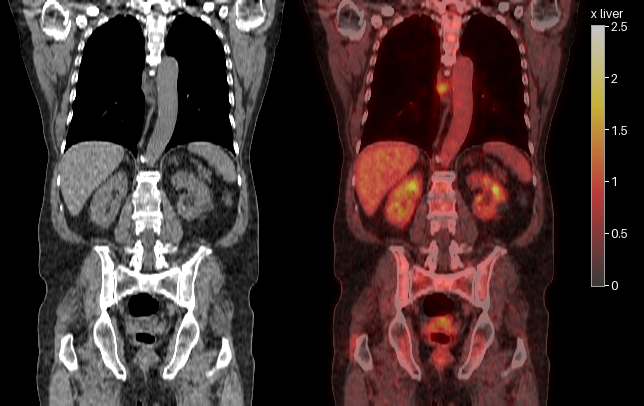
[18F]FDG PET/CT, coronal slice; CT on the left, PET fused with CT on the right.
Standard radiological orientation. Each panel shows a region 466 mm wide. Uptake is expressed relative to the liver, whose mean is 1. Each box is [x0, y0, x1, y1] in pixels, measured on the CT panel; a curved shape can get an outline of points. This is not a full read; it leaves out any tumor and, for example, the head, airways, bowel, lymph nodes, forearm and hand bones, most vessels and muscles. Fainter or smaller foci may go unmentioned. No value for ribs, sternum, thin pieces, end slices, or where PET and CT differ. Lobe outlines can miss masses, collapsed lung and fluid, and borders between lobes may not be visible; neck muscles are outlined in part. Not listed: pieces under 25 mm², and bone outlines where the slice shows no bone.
The plane lies in the back part of the trunk.
Anatomy and uptake:
- Left adrenal gland: [170, 156, 176, 165]
- Right adrenal gland: [126, 156, 129, 161]
- Left kidney: [172, 172, 212, 218]; mean uptake 1.1 times the liver's
- Right kidney: [90, 172, 127, 227]; mean uptake 1.2 times the liver's
- Liver: [61, 141, 123, 214]; mean uptake on this slice 1.0 times the whole liver's mean
- Left lower lobe: [166, 66, 234, 152]; mean uptake 0.2 times the liver's
- Right lower lobe: [65, 66, 143, 155]; mean uptake 0.2 times the liver's
- Left upper lobe: [166, 16, 227, 86]; mean uptake 0.1 times the liver's
- Right upper lobe: [78, 16, 143, 83]; mean uptake 0.2 times the liver's
- Pancreas: [202, 172, 209, 180]
- Spleen: [188, 141, 236, 180]; mean uptake 0.6 times the liver's
- Aorta: [146, 56, 178, 165]; mean uptake 0.7 times the liver's
- Portal and splenic vein: [197, 166, 205, 171]
- Left gluteus maximus: [216, 312, 228, 333]
- Right gluteus maximus: [58, 294, 71, 336]
- Left gluteus medius: [196, 259, 223, 318]; mean uptake 0.3 times the liver's
- Right gluteus medius: [78, 253, 99, 305]; mean uptake 0.4 times the liver's
- Left psoas: [162, 197, 181, 243]; mean uptake 0.3 times the liver's
- Right psoas: [115, 200, 130, 243]; mean uptake 0.4 times the liver's
- Left ilium, acetabulum and ischium: outline 200,247 207,247 211,252 199,262 193,281 194,305 192,314 198,325 198,339 188,353 182,368 179,368 170,380 165,380 163,377 165,365 172,361 177,334 188,311 186,305 180,305 180,278 183,274 183,265 199,252; mean uptake 0.5 times the liver's
- Right ilium, acetabulum and ischium: [93, 247, 125, 380]; mean uptake 0.6 times the liver's
- Sacrum: [113, 265, 181, 302]; mean uptake 0.7 times the liver's
- Left clavicle: [204, 3, 212, 11]
- Right clavicle: [87, 6, 98, 15]
- Left femur: outline 224,337 225,340 228,340 231,353 230,361 225,365 225,368 222,368 221,371 215,371 209,377 208,372 212,372 216,368
- Right femur: [59, 334, 77, 371]; mean uptake 0.2 times the liver's
- Left humerus: [235, 0, 264, 27]; mean uptake 0.1 times the liver's
- Right humerus: [42, 0, 68, 36]; mean uptake 0.2 times the liver's
- Left scapula: [219, 6, 227, 18] and [235, 19, 247, 33]
- Right scapula: [75, 16, 86, 27] and [56, 19, 70, 40]; mean uptake 0.5 times the liver's
- Vertebrae (parts of 12 levels): [147, 0, 165, 5] and [132, 0, 149, 11] and [162, 0, 179, 11] and [146, 16, 165, 30] and [148, 34, 163, 46] and [148, 47, 162, 58] and [148, 59, 159, 65] and [140, 172, 157, 180] and [133, 181, 160, 196] and [131, 197, 161, 214] and [132, 215, 161, 233] and [125, 240, 142, 258] and [154, 240, 176, 258] and [130, 253, 140, 268] and [156, 256, 168, 268]; mean uptake 0.8 times the liver's
- Right ribs: [137, 16, 144, 21] and [98, 19, 106, 24] and [85, 28, 91, 36] and [78, 41, 83, 49] and [75, 56, 80, 65] and [72, 72, 77, 83] and [70, 91, 74, 102] and [67, 112, 72, 124] and [62, 141, 64, 152] and [57, 178, 59, 183]
- Left ribs: [168, 16, 173, 21] and [202, 16, 209, 24] and [216, 31, 222, 36] and [224, 44, 228, 52] and [226, 59, 231, 68] and [227, 75, 231, 83] and [229, 94, 233, 105] and [229, 116, 234, 127] and [234, 144, 238, 152] and [238, 175, 240, 183]
On PET there is increased uptake at [199, 187, 200, 190], in or next to the left kidney (peak uptake 2.0 times the liver's mean).
Focal uptake in the chest, near the midline, next to the right lower lobe, at [144, 84, 149, 90]: peak uptake 1.6 times the liver's mean.